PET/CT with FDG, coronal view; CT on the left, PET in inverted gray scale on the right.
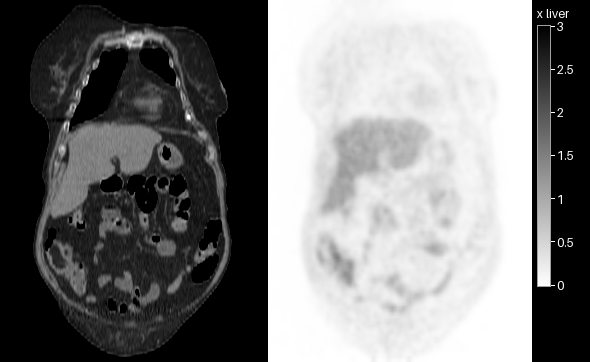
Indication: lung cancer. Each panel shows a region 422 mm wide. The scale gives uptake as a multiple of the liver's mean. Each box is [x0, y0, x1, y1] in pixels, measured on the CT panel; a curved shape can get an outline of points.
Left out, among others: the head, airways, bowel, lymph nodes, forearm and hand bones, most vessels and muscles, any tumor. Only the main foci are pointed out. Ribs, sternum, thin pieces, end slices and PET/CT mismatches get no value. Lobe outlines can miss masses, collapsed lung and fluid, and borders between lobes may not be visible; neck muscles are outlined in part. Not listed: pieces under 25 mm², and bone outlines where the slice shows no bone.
The plane lies in the front part of the trunk.
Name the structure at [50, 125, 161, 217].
Liver, here 0.9 times the whole liver's mean.
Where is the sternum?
At [126, 31, 142, 49].
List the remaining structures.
Right upper lobe: [90, 50, 126, 80]; mean uptake 0.2 times the liver's
Left rib: [186, 112, 191, 118]
Stomach: [157, 144, 182, 168]; mean uptake 0.3 times the liver's
Right middle lobe: [72, 78, 117, 124]; mean uptake 0.2 times the liver's
Right ribs: [83, 78, 88, 83] and [64, 122, 68, 130]
Right ventricle: [134, 94, 162, 118]; mean uptake 0.4 times the liver's
Left upper lobe: [140, 50, 174, 83]; mean uptake 0.1 times the liver's